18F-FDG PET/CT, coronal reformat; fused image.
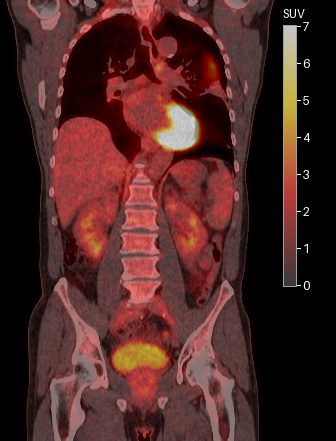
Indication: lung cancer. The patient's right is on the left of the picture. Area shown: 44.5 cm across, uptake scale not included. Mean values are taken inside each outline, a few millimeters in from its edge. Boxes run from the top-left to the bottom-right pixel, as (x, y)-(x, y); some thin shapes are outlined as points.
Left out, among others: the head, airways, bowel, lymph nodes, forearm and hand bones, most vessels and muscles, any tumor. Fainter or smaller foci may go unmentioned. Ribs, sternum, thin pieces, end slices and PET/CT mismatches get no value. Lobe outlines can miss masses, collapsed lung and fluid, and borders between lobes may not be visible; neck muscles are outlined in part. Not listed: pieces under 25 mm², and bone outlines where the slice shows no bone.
The plane lies in the middle of the trunk.
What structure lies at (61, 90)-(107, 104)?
Middle lobe of the right lung.
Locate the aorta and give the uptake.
At (148, 148)-(172, 177) and (158, 38)-(176, 53); mean SUV 1.7, below the liver.
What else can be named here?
Left clavicle: (188, 0)-(196, 5)
Upper lobe of the left lung: outline (164, 15) (172, 15) (188, 23) (196, 24) (212, 39) (222, 60) (224, 87) (222, 87) (220, 80) (218, 64) (210, 49) (194, 33) (188, 31) (185, 34) (184, 46) (176, 55) (178, 52) (177, 38) (172, 35) (154, 37) (153, 32) (162, 22) and (183, 98)-(229, 121) and (166, 58)-(169, 65); mean SUV 0.5, well below the liver
Left ischiopubic ramus: (158, 396)-(166, 408)
Right adrenal: (117, 180)-(121, 190)
Left femur: (186, 357)-(233, 440); mean SUV 0.8
Right scapula: (40, 11)-(59, 29) and (38, 81)-(44, 108) and (69, 0)-(77, 5); mean SUV 1.1
Right iliac bone and acetabulum: outline (59, 278) (65, 278) (66, 280) (67, 296) (75, 311) (94, 328) (98, 336) (100, 354) (105, 366) (106, 387) (92, 386) (93, 381) (101, 374) (97, 369) (95, 371) (86, 363) (72, 361) (77, 332) (70, 313) (57, 291) (54, 290) (54, 285); mean SUV 1.2
Left gluteus medius: (224, 298)-(243, 367); mean SUV 0.6
Lower lobe of the left lung: (175, 109)-(232, 164); mean SUV 0.4, well below the liver
Right iliac vein: (109, 298)-(126, 331); mean SUV 1.6, below the liver
Liver: (54, 118)-(126, 228); mean SUV 2.1
Stomach with its contents: (171, 160)-(206, 187); mean SUV 1.9, similar to the liver
Right ribs: (103, 9)-(131, 18) and (80, 24)-(90, 33) and (70, 39)-(75, 48) and (63, 54)-(67, 61) and (59, 68)-(64, 78) and (57, 86)-(62, 97) and (56, 107)-(60, 117) and (53, 128)-(56, 138) and (50, 156)-(53, 166) and (49, 188)-(53, 196) and (52, 218)-(55, 222)
Lower lobe of the right lung: outline (72, 101) (92, 101) (93, 103) (119, 101) (121, 103) (122, 119) (126, 127) (139, 139) (138, 149) (132, 159) (127, 159) (117, 149) (110, 129) (99, 119) (88, 115) (75, 115) (74, 117) (68, 117) (58, 127) (62, 105) (67, 105); mean SUV 0.9, below the liver
Pulmonary artery: (158, 68)-(174, 82) and (108, 83)-(133, 93); mean SUV 1.9, similar to the liver
Right kidney: (72, 191)-(118, 256); mean SUV 2.5, above the liver
Left scapula: (244, 84)-(246, 91)
Right humerus: (27, 0)-(58, 20); mean SUV 0.5
Left kidney: (168, 201)-(207, 254); mean SUV 2.5, above the liver
Left atrium: (124, 90)-(165, 132); mean SUV 1.9, similar to the liver
Spleen: (205, 160)-(232, 228); mean SUV 1.8, similar to the liver
Bladder: (112, 349)-(165, 372); SUV up to 5.1 here
Right iliac artery: (122, 313)-(141, 322)
Right ischiopubic ramus: (117, 398)-(125, 410)
Right gluteus medius: (35, 293)-(61, 382); mean SUV 0.6
Upper lobe of the right lung: (63, 15)-(139, 95); mean SUV 0.6, well below the liver
Left iliac vein: (148, 297)-(165, 312) and (171, 332)-(179, 346); mean SUV 1.7, below the liver
Left ventricle: (164, 118)-(184, 136); mean SUV 5.0, well above the liver
Left iliopsoas muscle: outline (160, 212) (163, 214) (165, 228) (179, 268) (186, 309) (201, 308) (213, 296) (215, 289) (218, 287) (217, 301) (212, 309) (202, 322) (185, 337) (178, 335) (162, 294) (163, 276) (159, 265) (161, 250) (158, 241) (161, 230) (158, 224); mean SUV 0.7
Right clavicle: (84, 0)-(95, 8)
Right gluteus minimus: (54, 312)-(76, 372); mean SUV 0.7
Vertebrae (parts of 8 levels): (119, 0)-(127, 1) and (131, 0)-(153, 5) and (134, 6)-(151, 18) and (136, 163)-(143, 166) and (133, 171)-(149, 181) and (126, 184)-(155, 204) and (122, 208)-(157, 228) and (119, 233)-(158, 252) and (122, 257)-(158, 279) and (123, 281)-(159, 301); mean SUV 2.2
Left iliac artery: (163, 313)-(175, 333)
Left ribs: (180, 13)-(193, 20) and (203, 28)-(212, 35) and (216, 39)-(222, 50) and (223, 54)-(228, 63) and (225, 69)-(229, 78) and (227, 88)-(231, 98) and (230, 109)-(233, 121) and (230, 133)-(234, 145) and (234, 160)-(238, 170) and (234, 191)-(238, 200)
Right femur: (50, 360)-(96, 440); mean SUV 0.7
Right iliopsoas muscle: outline (119, 212) (121, 212) (122, 220) (118, 227) (118, 260) (121, 263) (121, 273) (118, 280) (121, 285) (121, 292) (107, 317) (105, 326) (99, 333) (79, 314) (68, 294) (68, 289) (75, 287) (90, 302) (96, 304) (99, 301) (97, 280) (101, 259) (103, 258) (115, 218); mean SUV 0.7
Heart muscle: (164, 109)-(195, 147); above the display maximum of SUV 7
Left humerus: (224, 0)-(248, 8); mean SUV 0.7
Left gluteus minimus: (213, 312)-(231, 369); mean SUV 0.6
Left iliac bone and acetabulum: outline (224, 280) (228, 281) (232, 294) (221, 306) (210, 330) (210, 346) (212, 347) (213, 357) (210, 359) (199, 357) (188, 365) (185, 363) (180, 370) (182, 382) (178, 384) (178, 357) (181, 349) (190, 334) (213, 311); mean SUV 1.3
On PET there is increased uptake at (192, 221)-(194, 224), in or next to the left kidney (SUV up to 4.1 here). Increased uptake in or close to the right kidney lies at (95, 246)-(98, 252); SUV up to 4.3 here.
A focus of increased uptake lies in the chest, left of the midline, next to the upper lobe of the left lung, at (208, 60)-(216, 78); SUV up to 4.0 here.